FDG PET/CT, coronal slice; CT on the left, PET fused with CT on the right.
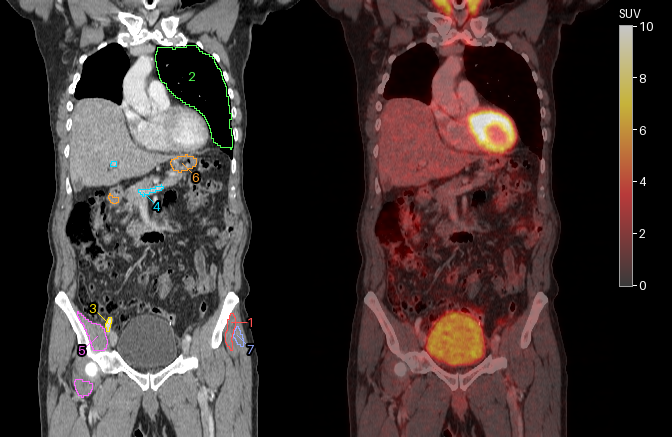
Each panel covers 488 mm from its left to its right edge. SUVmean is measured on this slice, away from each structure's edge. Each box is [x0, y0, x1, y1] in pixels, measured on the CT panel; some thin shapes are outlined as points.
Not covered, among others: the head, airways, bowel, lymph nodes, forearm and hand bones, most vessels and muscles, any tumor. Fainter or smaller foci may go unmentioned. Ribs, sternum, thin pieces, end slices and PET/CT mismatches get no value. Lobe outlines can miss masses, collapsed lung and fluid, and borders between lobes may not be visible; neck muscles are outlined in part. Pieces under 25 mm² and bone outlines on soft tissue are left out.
The plane lies in the middle of the trunk.
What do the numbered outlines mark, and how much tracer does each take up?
1: left gluteus minimus, SUVmean 0.8
2: left upper lobe, SUVmean 0.4
3: right iliac artery
4: portal and splenic vein
5: right iliopsoas, SUVmean 1.0
6: stomach, SUVmean 2.0
7: left gluteus medius
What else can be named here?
Urinary bladder: [117, 321, 175, 367]; peak SUV 7.1 in this picture
Gallbladder: [73, 180, 83, 190]
Liver: [70, 99, 174, 187]; SUVmean 2.1
Left lower lobe: [221, 148, 231, 157]
Right middle lobe: [103, 98, 120, 104] and [75, 90, 79, 98]
Right upper lobe: [75, 43, 129, 98]; SUVmean 0.3
Pancreas: [125, 176, 153, 207] and [162, 171, 181, 187] and [127, 219, 144, 235]; SUVmean 1.5
Myocardium: [158, 105, 209, 153]; SUVmean 7.7
Right atrium: [120, 101, 146, 140]; SUVmean 2.3
Left ventricle: [174, 113, 203, 147]; SUVmean 5.9
Right ventricle: [138, 120, 169, 151]; SUVmean 2.3
Aorta: [122, 56, 153, 115]; SUVmean 1.8
Left external iliac artery: [185, 334, 190, 340]
Left external iliac or femoral vein: [182, 338, 189, 353]
Right external iliac vein: [109, 330, 116, 346]
Main pulmonary artery: [147, 81, 168, 110]; SUVmean 1.9
Right gluteus medius: [49, 321, 60, 357]; SUVmean 0.8
Right gluteus minimus: [59, 309, 72, 352]; SUVmean 0.7
Left iliopsoas: [191, 304, 223, 387]; SUVmean 1.0
Left hip bone: outline 180,354 182,358 190,358 191,356 196,358 196,367 187,368 184,372 172,372 154,391 150,387 150,375 171,364; SUVmean 1.4
Left ilium: outline 230,291 238,299 229,311 217,346 213,348 211,346 213,330 222,314 227,293; SUVmean 1.3
Right ilium, acetabulum and pubic bone: outline 59,291 66,294 69,305 81,324 85,337 88,339 90,352 96,354 103,351 108,353 116,351 131,369 148,375 148,387 146,389 142,389 123,370 103,372 98,362 88,353 81,350 72,324 68,320 65,311 56,303 56,296; SUVmean 1.3
Left clavicle: [161, 17, 177, 37]; SUVmean 1.8
Right clavicle: [119, 11, 142, 35]; SUVmean 1.2
Right femur: [84, 362, 97, 376]
Sternum: [134, 28, 167, 44]
Right ribs: [117, 34, 125, 46] and [97, 43, 105, 50] and [80, 56, 85, 63] and [72, 73, 79, 87] and [68, 84, 74, 93] and [67, 101, 71, 110] and [67, 120, 71, 130] and [65, 146, 67, 157] and [66, 178, 71, 190]
Left ribs: [178, 34, 185, 46] and [197, 41, 201, 48] and [213, 54, 218, 61] and [223, 71, 226, 82] and [227, 90, 232, 98] and [232, 107, 235, 117] and [233, 129, 237, 140] and [232, 159, 234, 173]
On PET there is increased uptake at [117, 311, 174, 365], in or next to the urinary bladder (peak SUV 7.1 in this picture).
A focus of increased uptake lies in the lower neck, right of the midline, next to the right clavicle, at [123, 0, 144, 20]; peak SUV 7.3 in this picture. A focus of increased uptake lies in the lower neck, left of the midline, next to the left clavicle, at [155, 0, 172, 20]; peak SUV 7.1 in this picture. A focus of increased uptake lies in the chest, near the midline, next to the sternum and the left upper lobe, at [153, 39, 160, 44]; peak SUV 4.2 in this picture.